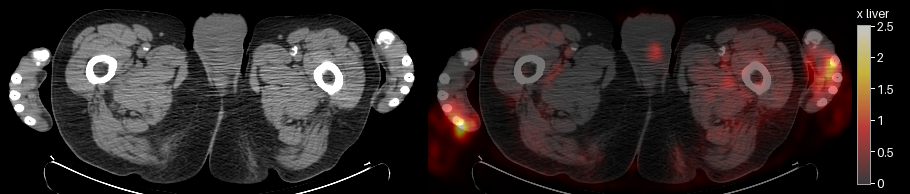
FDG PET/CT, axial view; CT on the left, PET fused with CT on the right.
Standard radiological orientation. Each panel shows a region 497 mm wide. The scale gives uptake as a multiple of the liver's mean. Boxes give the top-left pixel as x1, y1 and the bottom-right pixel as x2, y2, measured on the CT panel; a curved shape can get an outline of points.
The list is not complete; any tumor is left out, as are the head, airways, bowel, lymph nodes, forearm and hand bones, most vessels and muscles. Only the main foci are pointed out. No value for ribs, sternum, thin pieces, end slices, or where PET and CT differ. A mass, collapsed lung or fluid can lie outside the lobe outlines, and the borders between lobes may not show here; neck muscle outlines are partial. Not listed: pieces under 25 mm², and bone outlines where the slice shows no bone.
Upper thighs.
[{"structure": "left gluteus maximus", "location": "x1=283 y1=122 x2=325 y2=165", "uptake": "mean uptake 0.2 times the liver's"}, {"structure": "right gluteus maximus", "location": "x1=91 y1=103 x2=149 y2=161", "uptake": "mean uptake 0.1 times the liver's"}, {"structure": "left femur", "location": "x1=313 y1=61 x2=342 y2=94", "uptake": "mean uptake 0.2 times the liver's"}, {"structure": "right femur", "location": "x1=86 y1=54 x2=116 y2=84", "uptake": "mean uptake 0.0 times the liver's"}]
A focus of increased uptake lies in or next to an elbow, forearm or hand, at x1=30 y1=123 x2=35 y2=131; peak uptake 2.4 times the liver's mean.